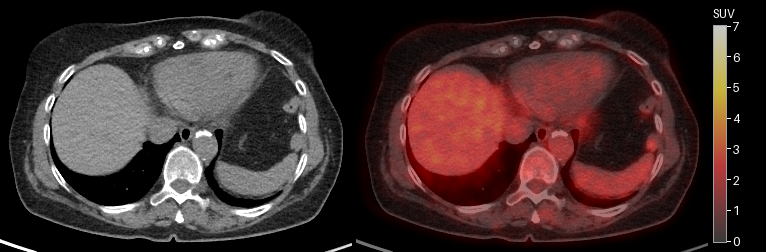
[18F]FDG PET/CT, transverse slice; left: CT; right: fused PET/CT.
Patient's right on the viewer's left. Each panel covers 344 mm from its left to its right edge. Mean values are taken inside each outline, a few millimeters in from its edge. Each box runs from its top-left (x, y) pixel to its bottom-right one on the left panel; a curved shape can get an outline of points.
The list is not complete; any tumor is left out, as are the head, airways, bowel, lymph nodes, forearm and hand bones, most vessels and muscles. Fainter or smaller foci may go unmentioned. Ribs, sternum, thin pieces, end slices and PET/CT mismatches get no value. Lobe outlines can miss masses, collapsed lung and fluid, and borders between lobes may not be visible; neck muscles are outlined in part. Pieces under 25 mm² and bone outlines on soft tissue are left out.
Lower chest and upper abdomen.
Anatomy and uptake:
Liver: (51, 64) to (151, 174); SUVmean 2.5
Left lower lobe: outline (212, 161) (212, 177) (222, 191) (236, 198) (266, 200) (251, 207) (239, 207) (222, 200) (208, 183) (205, 174) (205, 169) and (216, 131) to (221, 146)
Right lower lobe: outline (176, 135) (178, 140) (164, 155) (160, 171) (149, 190) (132, 202) (118, 205) (104, 205) (76, 191) (62, 176) (51, 154) (52, 144) (55, 156) (68, 171) (85, 177) (107, 177) (131, 163) (144, 143) (164, 144); SUVmean 1.1, below the liver
Spleen: (216, 154) to (297, 194); SUVmean 2.1, below the liver
Myocardium: (203, 56) to (260, 117); SUVmean 1.4, below the liver
Right ventricle: (154, 52) to (244, 114); SUVmean 1.4, below the liver
Aorta: (193, 132) to (217, 159); SUVmean 2.0, below the liver
Inferior vena cava: (148, 118) to (177, 143); SUVmean 2.0, below the liver
Left deep back muscles: (184, 204) to (228, 228); SUVmean 1.3
Right deep back muscles: (127, 202) to (174, 224); SUVmean 1.0
Sternum: (174, 42) to (183, 48)
Vertebrae (parts of two levels): (150, 147) to (208, 208) and (176, 212) to (182, 222); SUVmean 2.0
Right ribs: (59, 67) to (72, 83) and (46, 96) to (53, 111) and (44, 126) to (49, 144) and (53, 168) to (68, 191) and (103, 204) to (137, 212)
Left ribs: (273, 52) to (290, 65) and (296, 81) to (305, 94) and (299, 115) to (305, 132) and (295, 155) to (306, 179) and (233, 206) to (269, 216)